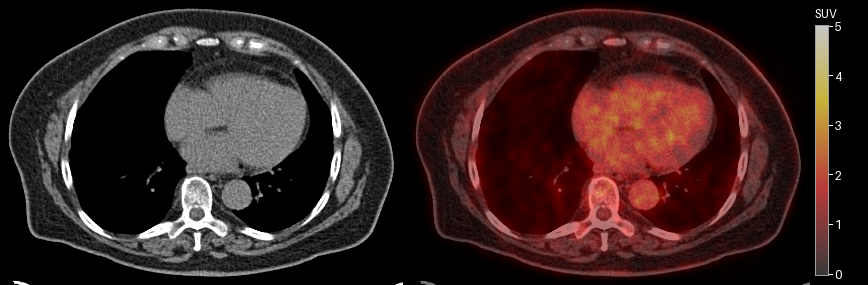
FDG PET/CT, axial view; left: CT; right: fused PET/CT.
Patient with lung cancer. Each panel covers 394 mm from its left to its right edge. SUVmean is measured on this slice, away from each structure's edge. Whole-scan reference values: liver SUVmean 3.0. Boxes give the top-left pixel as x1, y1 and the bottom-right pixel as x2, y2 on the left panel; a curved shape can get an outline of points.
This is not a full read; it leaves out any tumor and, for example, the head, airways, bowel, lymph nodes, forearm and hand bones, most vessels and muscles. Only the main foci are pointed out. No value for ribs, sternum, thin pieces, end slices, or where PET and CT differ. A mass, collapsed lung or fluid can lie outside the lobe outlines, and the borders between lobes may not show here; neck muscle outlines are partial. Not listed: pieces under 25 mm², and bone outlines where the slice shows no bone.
Chest.
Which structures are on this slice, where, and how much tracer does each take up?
Outlined structures:
Left lower lobe: x1=233 y1=151 x2=331 y2=232; SUVmean 0.8, well below the liver
Right lower lobe: x1=70 y1=129 x2=185 y2=233; SUVmean 0.7, well below the liver
Right middle lobe: x1=73 y1=51 x2=189 y2=136; SUVmean 0.5, well below the liver
Left upper lobe: x1=292 y1=69 x2=332 y2=155; SUVmean 0.5, well below the liver
Myocardium: outline 279,86 296,89 305,98 308,107 305,129 291,155 271,168 255,170 243,161 272,157 292,137 301,114 297,98 280,93 263,102 252,115 227,128 223,121 260,92; SUVmean 1.6, below the liver
Left atrium: x1=182 y1=134 x2=240 y2=168; SUVmean 1.9, below the liver
Right atrium: x1=164 y1=88 x2=219 y2=141; SUVmean 2.0, below the liver
Left ventricle: x1=227 y1=94 x2=300 y2=160; SUVmean 1.9, below the liver
Right ventricle: x1=197 y1=72 x2=278 y2=121; SUVmean 1.9, below the liver
Aorta: x1=221 y1=180 x2=251 y2=208; SUVmean 2.0, below the liver
Left deep back muscles: x1=202 y1=233 x2=246 y2=250; SUVmean 0.9
Right deep back muscles: x1=147 y1=233 x2=192 y2=253; SUVmean 0.9
Vertebrae (parts of two levels): x1=169 y1=177 x2=226 y2=238 and x1=195 y1=233 x2=200 y2=249; SUVmean 1.8
Right ribs: x1=65 y1=103 x2=75 y2=141 and x1=62 y1=162 x2=71 y2=188 and x1=79 y1=213 x2=111 y2=238 and x1=141 y1=222 x2=170 y2=236
Left ribs: x1=332 y1=105 x2=340 y2=136 and x1=330 y1=152 x2=338 y2=181 and x1=301 y1=194 x2=328 y2=225 and x1=241 y1=228 x2=271 y2=239